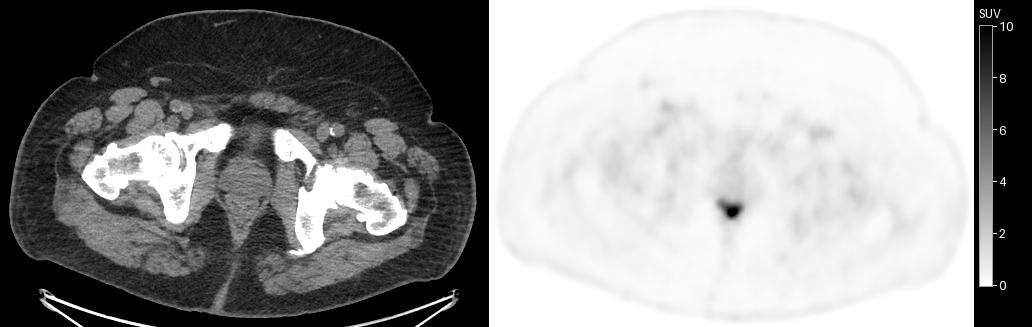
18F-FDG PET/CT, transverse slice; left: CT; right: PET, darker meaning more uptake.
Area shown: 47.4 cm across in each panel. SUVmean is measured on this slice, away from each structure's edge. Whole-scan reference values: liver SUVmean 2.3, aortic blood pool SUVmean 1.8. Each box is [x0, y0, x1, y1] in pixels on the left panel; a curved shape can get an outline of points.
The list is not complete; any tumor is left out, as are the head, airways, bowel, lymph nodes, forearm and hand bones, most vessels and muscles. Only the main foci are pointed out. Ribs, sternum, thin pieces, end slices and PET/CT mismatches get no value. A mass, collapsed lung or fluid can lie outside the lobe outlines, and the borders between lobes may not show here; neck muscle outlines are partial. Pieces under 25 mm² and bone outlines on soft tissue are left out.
Pelvic level.
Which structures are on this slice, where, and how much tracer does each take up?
Anatomy and uptake:
- Urinary bladder: [246, 125, 261, 148]
- Left femoral artery: [329, 123, 343, 136]
- Right femoral artery: [170, 100, 181, 111]
- Left femoral vein: [316, 124, 329, 141]
- Right femoral vein: [180, 104, 192, 118]
- Left gluteus maximus: [259, 234, 415, 293]; SUVmean 0.5
- Right gluteus maximus: [59, 191, 203, 274]; SUVmean 0.5
- Left iliopsoas: [346, 135, 380, 174]; SUVmean 0.6
- Right iliopsoas: [130, 101, 164, 129]; SUVmean 0.5
- Left ischium: [295, 187, 334, 253]; SUVmean 1.0
- Left superior pubic ramus: [273, 130, 314, 171]; SUVmean 1.2
- Right acetabulum, superior pubic ramus and ischium: outline 222,124 230,127 230,136 218,151 204,150 195,156 186,216 180,222 170,221 153,184 182,172 187,160 183,149 166,135 187,136; SUVmean 1.0
- Left femur: [318, 166, 405, 234]; SUVmean 1.0
- Right femur: [83, 135, 180, 199]; SUVmean 0.9
Further areas of uptake in the abdomen or pelvis: [229, 200, 253, 219]; peak above SUV 10, the top of the scale.